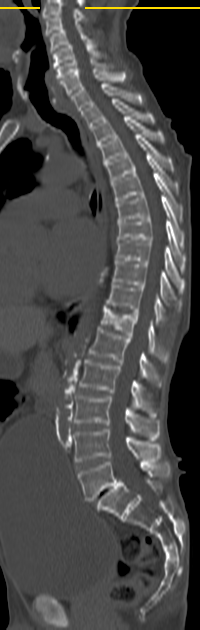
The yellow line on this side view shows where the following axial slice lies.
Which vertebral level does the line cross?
The slice is at C2.
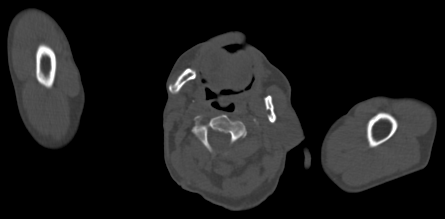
Transverse CT slice, bone window.
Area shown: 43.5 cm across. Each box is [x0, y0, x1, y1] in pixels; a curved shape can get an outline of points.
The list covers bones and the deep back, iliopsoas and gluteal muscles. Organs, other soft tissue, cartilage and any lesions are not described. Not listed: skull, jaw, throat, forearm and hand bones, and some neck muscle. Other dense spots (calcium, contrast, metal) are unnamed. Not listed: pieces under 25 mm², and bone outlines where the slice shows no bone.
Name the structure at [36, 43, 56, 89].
Right humerus.
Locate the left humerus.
At [366, 112, 397, 147].
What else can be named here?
C2 vertebra: [192, 116, 244, 150]